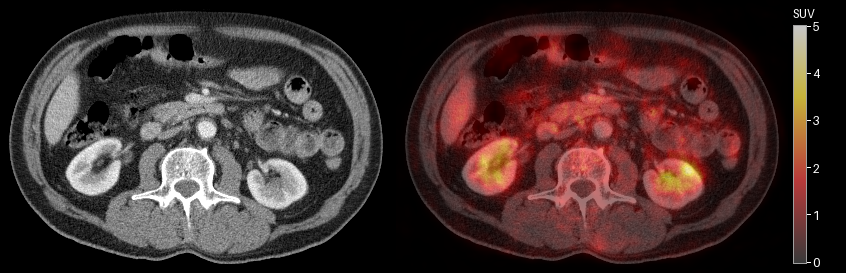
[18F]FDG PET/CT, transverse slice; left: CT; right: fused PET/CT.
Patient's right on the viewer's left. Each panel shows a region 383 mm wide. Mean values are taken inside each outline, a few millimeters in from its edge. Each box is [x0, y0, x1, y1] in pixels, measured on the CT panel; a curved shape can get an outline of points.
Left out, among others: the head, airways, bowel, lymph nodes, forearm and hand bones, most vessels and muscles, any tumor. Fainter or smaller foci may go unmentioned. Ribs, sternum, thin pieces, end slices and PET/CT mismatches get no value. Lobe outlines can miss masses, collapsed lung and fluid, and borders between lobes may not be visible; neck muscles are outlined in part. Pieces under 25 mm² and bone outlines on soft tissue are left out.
Abdomen.
Anatomy and uptake:
- Left kidney: [246, 158, 307, 208]; SUVmean about 2.1
- Right kidney: [66, 138, 121, 194]; SUVmean about 2.1
- Liver: [45, 73, 77, 143]; SUVmean about 1.5
- Pancreas: [154, 103, 178, 118]
- Aorta: [197, 119, 216, 137]; SUVmean about 1.2
- Inferior vena cava: [160, 127, 179, 138]
- Left deep back muscles: [194, 204, 265, 249]; SUVmean about 0.6
- Right deep back muscles: [109, 203, 184, 246]; SUVmean about 0.6
- Left psoas: [215, 149, 239, 191]; SUVmean about 1.0
- Right psoas: [139, 146, 161, 186]; SUVmean about 0.7
- Vertebra: outline 175,149 205,150 213,166 211,186 217,192 238,198 239,202 219,200 206,208 195,197 188,203 188,219 185,206 176,195 165,206 160,206 159,201 151,197 132,199 134,195 156,190 162,185 163,161; SUVmean about 1.4
Increased uptake in or close to the left kidney lies at [290, 168, 294, 172]; peak SUV 4.2 in this picture.